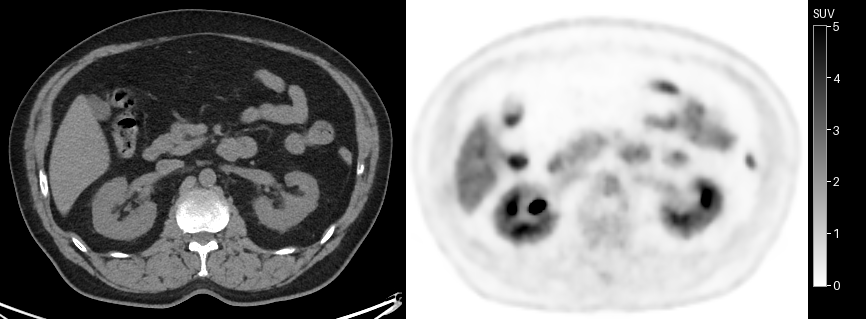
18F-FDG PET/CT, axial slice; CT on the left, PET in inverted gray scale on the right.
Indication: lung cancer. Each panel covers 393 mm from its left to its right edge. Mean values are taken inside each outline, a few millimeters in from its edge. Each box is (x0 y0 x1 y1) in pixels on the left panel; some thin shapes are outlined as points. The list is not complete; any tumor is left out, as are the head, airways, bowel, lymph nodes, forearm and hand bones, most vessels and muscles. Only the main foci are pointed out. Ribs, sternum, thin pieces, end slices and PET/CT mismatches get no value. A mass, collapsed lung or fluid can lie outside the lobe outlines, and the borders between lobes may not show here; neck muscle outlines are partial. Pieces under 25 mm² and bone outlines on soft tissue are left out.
Abdominal level.
Gallbladder, (89 96 109 120), mean SUV 1.1, below the liver. Left kidney (253 171 319 230): mean SUV 3.2, above the liver. Right kidney, (92 178 155 240), mean SUV 3.4, above the liver. Liver (49 94 109 215): mean SUV 2.0 away from the focus. Pancreas (156 122 203 155): mean SUV 1.4, below the liver. The aorta is at (198 168 215 186), mean SUV 1.7, similar to the liver. IVC (156 159 182 174): mean SUV 1.4, below the liver. Left paraspinal muscles (209 248 287 287): mean SUV 0.5. The right paraspinal muscles are at (106 251 197 289), mean SUV 0.6. The left psoas muscle is at (229 213 243 235). The right psoas muscle is at (164 215 177 237). The vertebra is at (177 208 227 232) and outline 193,242 201,246 214,242 217,246 208,250 205,254 203,263 206,273 204,275 199,273 202,262 200,253 189,248 189,245. Right ribs at (40 173 46 195) and (73 239 85 250) and (112 253 126 256). Left ribs: (321 227 333 242) and (276 249 293 253).
Increased uptake in or close to the left kidney lies at (267 215 281 223) and (295 186 307 208); brightest of these: peak above the display maximum of SUV 5. On PET there is increased uptake at (99 196 111 217), (106 224 130 235) and (122 199 140 214), in or next to the right kidney (highest among them: peak above the display maximum of SUV 5).
Focal uptake at the edge of the liver, at (104 158 117 166): SUV up to 4.8 here.